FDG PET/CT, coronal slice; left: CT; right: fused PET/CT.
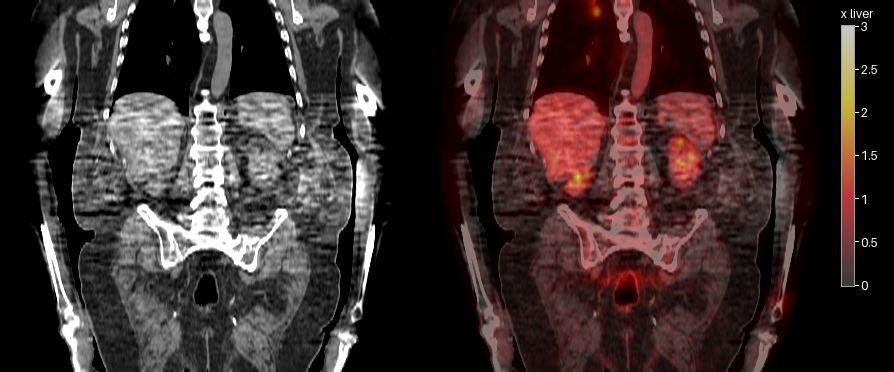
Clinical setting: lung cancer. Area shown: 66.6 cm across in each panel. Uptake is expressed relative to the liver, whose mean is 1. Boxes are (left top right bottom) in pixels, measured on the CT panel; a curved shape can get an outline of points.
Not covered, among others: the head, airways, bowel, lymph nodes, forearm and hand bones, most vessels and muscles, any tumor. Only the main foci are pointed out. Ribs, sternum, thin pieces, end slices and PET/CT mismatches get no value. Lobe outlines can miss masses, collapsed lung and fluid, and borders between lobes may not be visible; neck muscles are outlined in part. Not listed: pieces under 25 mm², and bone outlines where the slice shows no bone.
The plane lies in the back part of the trunk.
Left kidney, (248 138 278 187), mean uptake 1.1 times the liver's. Right kidney (145 175 169 196): mean uptake 1.4 times the liver's. The liver is at (109 94 184 183), mean uptake on this slice 1.0 times the whole liver's mean. The left lower lobe is at (220 6 293 99), mean uptake 0.2 times the liver's. Right lower lobe, (114 19 200 115), mean uptake 0.3 times the liver's. The left upper lobe is at (220 0 273 27). Right upper lobe (129 0 193 43): mean uptake 0.3 times the liver's. The spleen is at (237 94 295 149), mean uptake 0.7 times the liver's. The aorta is at (211 13 232 96), mean uptake 0.8 times the liver's. The left gluteus maximus is at (235 313 287 368) and (282 278 303 305), mean uptake 0.2 times the liver's. Right gluteus maximus, (114 266 179 371), mean uptake 0.3 times the liver's. Left gluteus medius (261 219 306 277): mean uptake 0.2 times the liver's. Right gluteus medius, (120 213 156 268), mean uptake 0.3 times the liver's. The left psoas is at (226 150 238 196), mean uptake 0.3 times the liver's. Left iliacus: (249 225 268 233). The right psoas is at (179 147 189 190), mean uptake 0.3 times the liver's. Left ilium outline 277,209 286,209 286,218 283,219 276,230 272,231 271,237 258,247 253,271 238,265 237,259 248,238 265,238 266,234 272,230: mean uptake 0.5 times the liver's. Right ilium, outline 144,203 157,219 160,219 161,222 169,222 171,225 171,240 177,250 178,258 177,262 171,265 170,268 164,268 162,265 161,244 158,234 152,227 149,227 138,212 138,206 143,206, mean uptake 0.6 times the liver's. The sacrum is at (171 225 247 262), mean uptake 0.5 times the liver's. The left humerus is at (356 84 374 115), mean uptake 0.3 times the liver's. Right humerus (44 72 61 93): mean uptake 0.3 times the liver's. Left scapula: (291 0 301 24). The right scapula is at (107 0 116 21). Vertebrae (parts of 9 levels), (195 0 212 12) and (196 9 210 24) and (197 100 213 108) and (192 109 219 130) and (191 128 222 149) and (192 153 222 171) and (194 172 223 193) and (190 194 225 212) and (179 213 228 230), mean uptake 0.7 times the liver's. The right ribs are at (127 3 134 15) and (122 22 127 30) and (120 38 126 49) and (117 56 122 65) and (111 78 116 93) and (103 109 107 118) and (110 141 113 152). The left ribs are at (269 0 275 5) and (276 13 283 24) and (281 31 288 43) and (285 47 291 58) and (290 66 295 80) and (296 94 301 105) and (301 125 304 137).
Increased uptake in or close to the right kidney lies at (155 175 158 180); peak uptake 2.4 times the liver's mean.
There is a focus of increased uptake in the right lung field, in or next to the right upper lobe (peak uptake 2.1 times the liver's mean), at (173 6 179 15).